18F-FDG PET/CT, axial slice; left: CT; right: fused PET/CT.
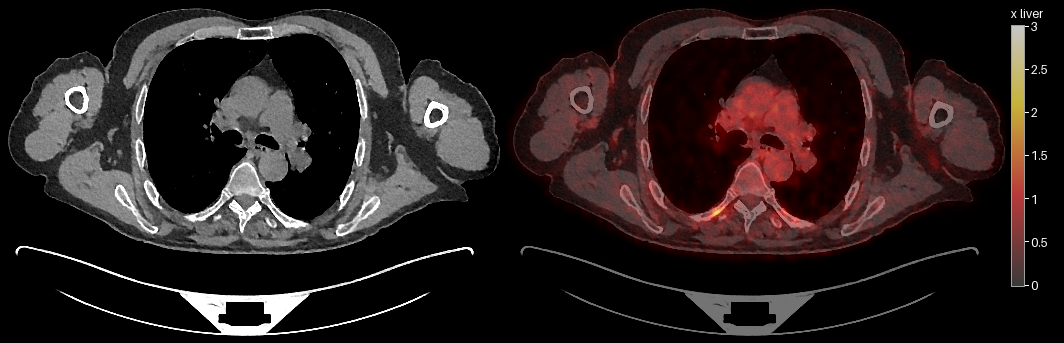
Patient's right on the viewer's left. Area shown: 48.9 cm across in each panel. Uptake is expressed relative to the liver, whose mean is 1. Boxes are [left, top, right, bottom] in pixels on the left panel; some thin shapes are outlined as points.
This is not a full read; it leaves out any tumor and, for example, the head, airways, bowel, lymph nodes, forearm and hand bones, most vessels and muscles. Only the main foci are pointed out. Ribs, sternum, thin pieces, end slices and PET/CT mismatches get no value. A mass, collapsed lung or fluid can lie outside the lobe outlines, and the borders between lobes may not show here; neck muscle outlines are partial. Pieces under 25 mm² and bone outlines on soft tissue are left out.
Thoracic level.
Left lower lobe, [267, 163, 349, 219], mean uptake 0.2 times the liver's. The right lower lobe is at [147, 146, 246, 213], mean uptake 0.2 times the liver's. The left upper lobe is at [268, 33, 359, 173], mean uptake 0.2 times the liver's. The right upper lobe is at [142, 37, 266, 159], mean uptake 0.2 times the liver's. Aorta [233, 76, 266, 113] and [259, 153, 287, 181]: mean uptake 0.8 times the liver's. The pulmonary artery is at [260, 92, 297, 154], mean uptake 0.9 times the liver's. Left deep back muscles, [247, 218, 285, 239], mean uptake 0.4 times the liver's. The right deep back muscles are at [204, 215, 237, 234], mean uptake 0.4 times the liver's. Left humerus, [425, 102, 449, 127], mean uptake 0.2 times the liver's. Right humerus, [64, 85, 88, 113], mean uptake 0.3 times the liver's. Left scapula: outline 374,197 378,199 378,205 366,219 359,222 349,233 337,233 340,226 352,222. Right scapula at outline 118,186 124,189 141,218 157,229 154,233 145,230 135,215 118,201 115,195. Sternum: [239, 27, 272, 39]. Vertebrae (parts of two levels), [227, 163, 263, 195] and [230, 200, 243, 213] and [247, 200, 260, 213] and [211, 211, 226, 222] and [262, 215, 276, 228] and [239, 219, 247, 233], mean uptake 0.7 times the liver's. Right ribs at [187, 34, 194, 40] and [136, 86, 146, 123] and [136, 140, 145, 166] and [144, 181, 162, 208] and outline 225,190 229,194 229,198 213,213 203,219 189,219 189,215 199,214 212,207. The left ribs are at [357, 80, 366, 117] and [355, 140, 363, 165] and [338, 181, 353, 210] and outline 265,190 273,205 280,212 294,220 302,221 305,225 292,227 281,222 262,203 261,196.